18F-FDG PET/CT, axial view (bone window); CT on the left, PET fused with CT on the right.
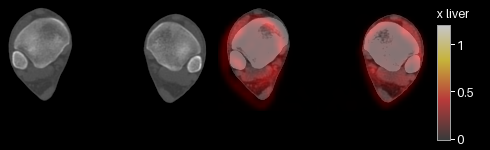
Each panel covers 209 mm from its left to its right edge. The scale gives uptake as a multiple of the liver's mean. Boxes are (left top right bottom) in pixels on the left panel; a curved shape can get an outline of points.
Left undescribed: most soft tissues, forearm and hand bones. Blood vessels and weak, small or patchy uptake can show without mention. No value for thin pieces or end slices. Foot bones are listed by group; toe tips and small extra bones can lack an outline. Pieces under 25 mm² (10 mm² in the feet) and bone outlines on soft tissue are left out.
The slice passes through the ankles or feet.
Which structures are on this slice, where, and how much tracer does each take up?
On this slice:
Left fibula: (186 55 201 72); mean uptake 0.2 times the liver's
Right fibula: (12 50 28 69); mean uptake 0.2 times the liver's
Left tibia: (146 22 200 70); mean uptake 0.1 times the liver's
Right tibia: (14 17 69 67); mean uptake 0.1 times the liver's